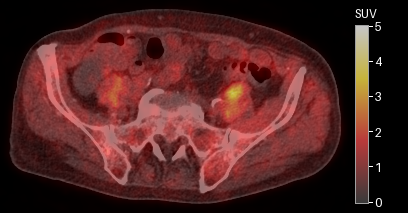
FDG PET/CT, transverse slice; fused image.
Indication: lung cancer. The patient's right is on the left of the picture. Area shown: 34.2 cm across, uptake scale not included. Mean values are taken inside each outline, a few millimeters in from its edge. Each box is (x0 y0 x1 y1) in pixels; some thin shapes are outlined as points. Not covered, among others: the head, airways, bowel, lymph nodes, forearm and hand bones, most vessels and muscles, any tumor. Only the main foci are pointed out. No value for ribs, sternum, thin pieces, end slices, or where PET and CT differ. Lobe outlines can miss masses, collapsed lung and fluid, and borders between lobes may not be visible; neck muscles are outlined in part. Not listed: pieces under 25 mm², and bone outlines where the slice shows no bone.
Pelvic level.
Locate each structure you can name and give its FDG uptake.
Outlined structures:
Left iliac artery: (212 98 223 109)
Right iliac artery: (134 72 151 88)
Left iliac vein: (190 93 213 112)
Right iliac vein: (130 89 142 103)
Left deep back muscles: (167 162 194 189); SUVmean 0.7
Right deep back muscles: (132 158 160 185); SUVmean 0.8
Left gluteus maximus: (227 159 294 186); SUVmean 0.8
Right gluteus maximus: outline 60,149 69,150 91,162 102,170 105,177 92,177 70,165 58,154 57,150; SUVmean 0.6
Left gluteus medius: outline 318,89 325,92 328,114 325,132 316,146 272,155 254,165 238,168 241,158 264,139 285,132 296,124 306,114; SUVmean 1.1
Right gluteus medius: outline 27,89 37,92 64,124 88,139 99,150 100,160 92,160 68,144 33,131 24,115 23,96; SUVmean 0.9
Left gluteus minimus: (291 76 314 121); SUVmean 1.4
Right gluteus minimus: (37 65 45 94)
Left iliopsoas: (223 69 296 129); SUVmean 1.8
Right psoas: (97 76 133 111); SUVmean 1.8
Right iliacus: outline 63,78 72,97 84,109 103,113 108,116 108,120 92,123 73,111 61,91; SUVmean 1.0
Left ilium: outline 301,67 305,72 290,118 252,144 214,188 201,192 203,162 223,148 232,130 254,133 270,124 283,109; SUVmean 1.4
Right ilium: outline 47,44 56,44 54,55 60,91 71,111 87,124 108,125 109,137 125,153 129,162 125,185 106,171 103,155 92,139 61,114 50,100 46,72 38,54 41,45; SUVmean 1.3
Sacrum: (110 102 228 160) and (172 145 186 160); SUVmean 1.2